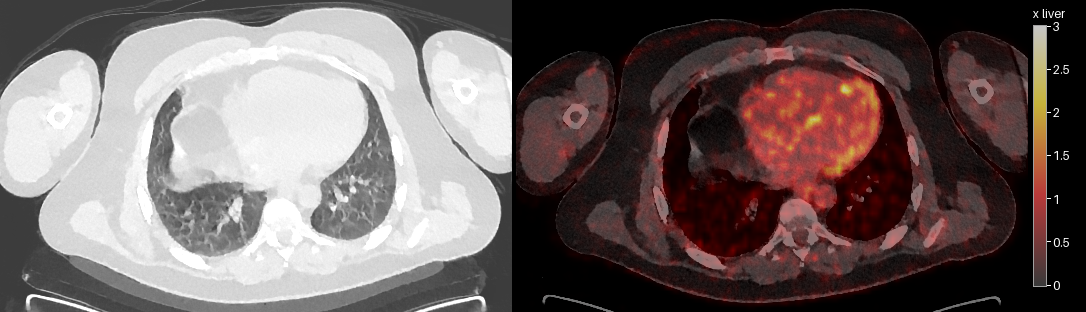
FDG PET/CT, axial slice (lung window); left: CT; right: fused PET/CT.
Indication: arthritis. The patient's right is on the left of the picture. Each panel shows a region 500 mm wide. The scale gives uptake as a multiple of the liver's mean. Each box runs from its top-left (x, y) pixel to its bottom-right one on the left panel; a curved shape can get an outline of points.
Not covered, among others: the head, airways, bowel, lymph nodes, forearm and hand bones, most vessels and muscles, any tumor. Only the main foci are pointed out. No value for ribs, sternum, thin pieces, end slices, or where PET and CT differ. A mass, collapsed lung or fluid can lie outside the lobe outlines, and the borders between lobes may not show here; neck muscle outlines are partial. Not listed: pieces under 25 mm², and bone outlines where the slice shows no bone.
Thoracic level.
Left lower lobe at (310, 163) to (397, 240). Right lower lobe: (147, 160) to (266, 257). Right middle lobe at (147, 89) to (180, 163). Left upper lobe (348, 83) to (393, 165): mean uptake 0.3 times the liver's. Myocardium outline (334, 79) (345, 79) (357, 88) (364, 102) (364, 123) (356, 144) (342, 160) (330, 166) (315, 167) (312, 161) (336, 151) (351, 133) (355, 108) (348, 91) (335, 87) (324, 93) (302, 120) (285, 126) (280, 124) (312, 90): mean uptake 1.3 times the liver's. Left atrium, (258, 142) to (308, 178), mean uptake 0.8 times the liver's. Right atrium, (223, 96) to (270, 163), mean uptake 0.9 times the liver's. Left ventricle (277, 88) to (354, 161): mean uptake 1.0 times the liver's. Right ventricle (244, 67) to (327, 129): mean uptake 0.9 times the liver's. Aorta (298, 186) to (321, 208): mean uptake 0.8 times the liver's. Left deep back muscles, (292, 247) to (336, 267), mean uptake 0.3 times the liver's. Right deep back muscles (235, 251) to (282, 275): mean uptake 0.2 times the liver's. The left humerus is at (453, 78) to (478, 103), mean uptake 0.3 times the liver's. Right humerus, (46, 103) to (71, 128), mean uptake 0.3 times the liver's. Left scapula: (408, 221) to (426, 245). Sternum at (247, 46) to (277, 62). The vertebrae (parts of two levels) are at (265, 200) to (298, 220) and (287, 226) to (301, 243) and (269, 230) to (278, 245) and (312, 247) to (318, 252) and (279, 249) to (292, 260) and (256, 253) to (263, 260). The right ribs are at (141, 118) to (153, 157) and (137, 185) to (151, 221) and (239, 227) to (268, 256) and (171, 248) to (208, 269). Left ribs at (329, 57) to (367, 83) and (392, 136) to (402, 164) and (395, 184) to (407, 209) and outline (301, 223) (318, 236) (338, 245) (319, 245) (301, 233) (299, 229) and (365, 225) to (391, 249).